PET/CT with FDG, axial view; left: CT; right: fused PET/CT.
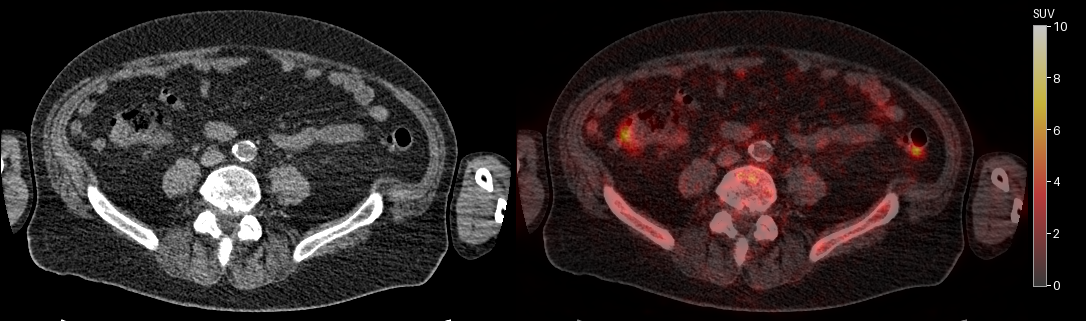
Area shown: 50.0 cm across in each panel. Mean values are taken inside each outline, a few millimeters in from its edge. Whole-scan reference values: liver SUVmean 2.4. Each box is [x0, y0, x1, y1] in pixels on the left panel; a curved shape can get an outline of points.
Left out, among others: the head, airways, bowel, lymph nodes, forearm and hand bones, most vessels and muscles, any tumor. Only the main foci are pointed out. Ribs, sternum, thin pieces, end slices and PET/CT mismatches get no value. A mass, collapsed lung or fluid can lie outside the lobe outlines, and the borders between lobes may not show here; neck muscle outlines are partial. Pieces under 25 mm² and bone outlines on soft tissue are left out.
Level of the iliac crests.
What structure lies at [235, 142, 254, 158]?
Aorta, SUVmean 1.5, below the liver.
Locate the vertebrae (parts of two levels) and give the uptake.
At [200, 167, 260, 210] and [194, 211, 213, 230] and [241, 216, 260, 238] and [200, 220, 219, 236] and [238, 227, 254, 239] and [218, 239, 231, 264]; SUVmean 2.6.
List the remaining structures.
Right gluteus medius: [107, 230, 123, 236]
Right psoas: [164, 159, 197, 196]; SUVmean 1.0
Left deep back muscles: [232, 240, 290, 287]; SUVmean 0.6
Left ilium: outline 372,191 377,191 382,200 382,210 373,221 321,244 310,255 294,261 295,247 301,240 344,222 357,212; SUVmean 2.3
Right ilium: outline 89,183 118,213 150,230 157,239 156,249 149,249 104,219 89,201; SUVmean 2.5
Right deep back muscles: [161, 230, 217, 281]; SUVmean 0.6
Inferior vena cava: [201, 150, 222, 164]; SUVmean 1.6, below the liver
Left psoas: [271, 167, 307, 204]; SUVmean 1.1
Left gluteus medius: [318, 228, 371, 255]; SUVmean 0.6
There is increased uptake outside the named organs at [103, 125, 114, 145] and [395, 145, 405, 156] (brightest of these: peak SUV 6.3 in this picture).